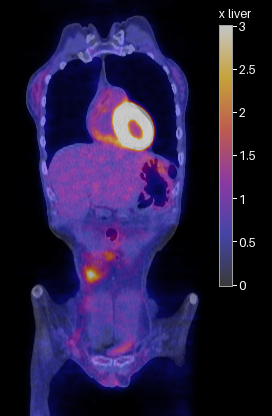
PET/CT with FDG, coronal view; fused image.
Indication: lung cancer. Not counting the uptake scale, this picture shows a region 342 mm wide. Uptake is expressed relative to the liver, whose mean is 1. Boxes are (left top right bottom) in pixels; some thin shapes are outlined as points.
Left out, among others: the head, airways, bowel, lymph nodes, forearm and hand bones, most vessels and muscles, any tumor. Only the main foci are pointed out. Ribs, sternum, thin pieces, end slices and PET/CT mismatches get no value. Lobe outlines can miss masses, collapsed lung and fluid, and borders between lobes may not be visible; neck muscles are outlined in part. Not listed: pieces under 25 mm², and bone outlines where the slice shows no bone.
The plane lies in the front part of the trunk.
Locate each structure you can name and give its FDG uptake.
On this slice:
Liver: (49 142 153 216); mean uptake on this slice 1.0 times the whole liver's mean
Left lower lobe: (152 137 176 160)
Right lower lobe: (48 150 55 160)
Right middle lobe: (45 103 92 149); mean uptake 0.2 times the liver's
Left upper lobe: (105 54 174 147); mean uptake 0.2 times the liver's
Right upper lobe: (46 58 101 110); mean uptake 0.3 times the liver's
Stomach: (135 157 167 211); mean uptake 0.8 times the liver's
Myocardium: outline 126,107 137,107 149,118 153,127 153,136 148,143 135,145 124,136 119,128 119,114; over 3 x liver, where the scale ends
Right atrium: (86 97 98 126); mean uptake 1.0 times the liver's
Left ventricle: (126 112 148 141); over 3 x liver, where the scale ends
Right ventricle: (95 94 133 145); mean uptake 2.0 times the liver's
Pulmonary artery: (110 86 125 96); mean uptake 0.9 times the liver's
Left pubic bone near the pubic tubercle: (114 356 131 366); mean uptake 0.8 times the liver's
Left ilium: (190 294 195 303)
Right pubic bone near the pubic tubercle: (91 356 110 366); mean uptake 0.9 times the liver's
Right ilium: (32 285 40 297)
Left clavicle: (113 30 123 44); mean uptake 0.4 times the liver's
Right clavicle: (87 36 93 42)
Sternum: (87 41 120 59)
Right ribs: (60 64 65 68) and (46 75 50 83) and (41 97 45 106) and (41 118 45 125) and (41 137 45 145) and (43 161 47 173) and (48 187 53 198)
Left ribs: (127 45 133 53) and (121 47 123 55) and (147 54 153 59) and (163 66 167 74) and (171 84 175 93) and (175 105 178 115) and (176 129 181 138) and (178 154 181 164) and (172 184 177 194)
There is increased uptake outside the named organs at (86 268 98 280) (peak over 3 x liver, where the scale ends).